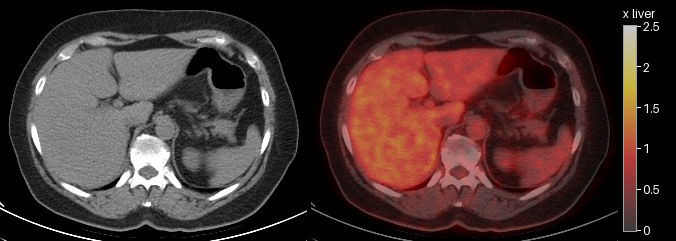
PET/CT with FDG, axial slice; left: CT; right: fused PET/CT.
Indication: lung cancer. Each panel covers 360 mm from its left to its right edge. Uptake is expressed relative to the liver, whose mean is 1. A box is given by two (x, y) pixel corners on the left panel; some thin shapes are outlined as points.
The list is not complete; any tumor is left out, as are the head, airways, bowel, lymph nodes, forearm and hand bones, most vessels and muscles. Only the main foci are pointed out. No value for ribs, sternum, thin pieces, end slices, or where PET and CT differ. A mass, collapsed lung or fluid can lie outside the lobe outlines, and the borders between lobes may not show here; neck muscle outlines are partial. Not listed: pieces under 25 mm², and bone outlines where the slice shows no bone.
Abdominal level.
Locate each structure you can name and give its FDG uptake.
The left adrenal is at (185, 130)-(191, 135). The left kidney is at (183, 149)-(198, 170). Liver (37, 48)-(196, 186): here 1.0 times the whole liver's mean. Pancreas (210, 119)-(234, 142) and (187, 105)-(192, 109): about 0.5 x liver. The spleen is at (206, 125)-(260, 186), about 0.6 x liver. Stomach with its contents (188, 46)-(246, 112): about 0.2 x liver. Aorta (155, 116)-(174, 139): about 0.7 x liver. IVC at (125, 114)-(143, 125). Portal or splenic vein: (114, 100)-(122, 106). Left paraspinal muscles, (152, 188)-(197, 216), about 0.3 x liver. Right paraspinal muscles, (95, 188)-(142, 215), about 0.4 x liver. Vertebra: (129, 149)-(168, 188). Right ribs: (36, 77)-(44, 94) and (32, 125)-(40, 151) and (116, 170)-(130, 186) and (62, 183)-(89, 197). Left ribs: (262, 89)-(268, 105) and (261, 131)-(269, 153) and (166, 169)-(180, 187) and (209, 185)-(237, 200).